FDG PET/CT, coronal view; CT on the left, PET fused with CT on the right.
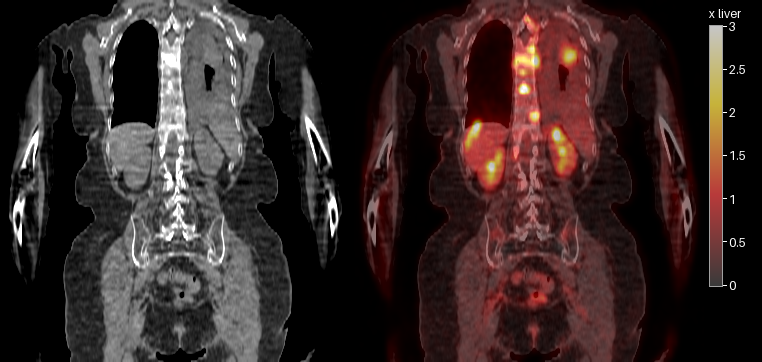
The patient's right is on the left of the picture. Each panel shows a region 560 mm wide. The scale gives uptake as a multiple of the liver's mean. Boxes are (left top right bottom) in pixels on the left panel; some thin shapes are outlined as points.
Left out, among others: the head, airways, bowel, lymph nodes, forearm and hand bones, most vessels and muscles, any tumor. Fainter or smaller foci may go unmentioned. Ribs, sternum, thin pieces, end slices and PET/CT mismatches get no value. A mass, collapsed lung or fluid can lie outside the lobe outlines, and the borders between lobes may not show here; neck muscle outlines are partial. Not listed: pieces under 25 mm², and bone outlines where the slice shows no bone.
The plane lies in the back part of the trunk.
Outlined structures:
Left kidney: (195 131 222 174); mean uptake 1.8 times the liver's
Right kidney: (124 147 149 189); mean uptake 1.8 times the liver's
Liver: (110 122 153 171) and (110 128 115 143); mean uptake on this slice 1.0 times the whole liver's mean
Left lower lobe: (204 66 214 89)
Right lower lobe: (112 31 157 127); mean uptake 0.3 times the liver's
Right upper lobe: (119 22 153 46); mean uptake 0.3 times the liver's
Spleen: (209 122 238 158); mean uptake 0.7 times the liver's
Left deep back muscles: (185 184 218 224) and (174 6 189 21); mean uptake 0.3 times the liver's
Right deep back muscles: (137 200 167 227) and (153 6 169 21); mean uptake 0.4 times the liver's
Left gluteus maximus: (217 237 260 361); mean uptake 0.3 times the liver's
Right gluteus maximus: (102 240 141 361); mean uptake 0.3 times the liver's
Left gluteus medius: (225 225 233 242)
Right gluteus medius: (123 222 132 246)
Right psoas: (152 150 156 171)
Left ilium: (207 218 224 264); mean uptake 0.3 times the liver's
Right ilium: (131 215 148 264); mean uptake 0.5 times the liver's
Sacrum: (145 231 210 264); mean uptake 0.2 times the liver's
Left humerus: (305 119 326 161); mean uptake 0.2 times the liver's
Right humerus: (24 131 38 164)
Left scapula: outline 215,6 219,12 223,12 224,16 227,16 228,19 231,19 232,22 235,22 236,30 241,31 241,33 244,34 244,40 238,40 234,25 231,24 227,18 222,18 221,15 215,15
Right scapula: outline 128,9 130,9 130,15 127,16 125,21 118,21 115,27 112,28 111,36 103,49 101,46 103,37 109,36 113,22 115,22 116,19 123,19 125,12 127,12
Vertebrae (parts of 15 levels): (170 0 173 8) and (168 12 175 21) and (158 22 169 30) and (173 25 184 30) and (161 37 180 52) and (161 53 179 68) and (161 69 180 80) and (160 81 181 93) and (161 97 184 108) and (159 109 184 127) and (158 125 185 143) and (160 147 164 155) and (179 147 183 155) and (176 159 190 186) and (159 165 171 186) and (182 178 187 186) and (163 181 168 189) and (168 187 185 205) and (173 203 183 214) and outline 178,215 185,225 189,225 189,230 188,227 170,227 169,230 163,230 163,228 169,228 170,225 173,225; mean uptake 0.9 times the liver's outside the foci
Right ribs: (147 19 155 24) and (113 34 121 49) and (159 34 162 43) and (110 56 114 68) and (108 75 112 86) and (110 97 112 105) and (108 119 110 130) and (106 144 108 152)
Left ribs: outline 201,12 210,12 210,15 213,16 214,19 218,19 218,21 221,22 222,27 220,27 220,25 217,24 216,21 212,21 211,18 201,18 and (186 22 191 27) and (179 34 183 43) and (226 37 232 49) and (231 56 235 68) and (231 75 235 86) and (231 94 235 105) and (236 119 238 130) and (239 144 241 155) and (229 162 233 171)
Increased uptake in or close to the left kidney lies at (198 128 208 143) and (205 147 211 155); highest among them: peak over 3 x liver, where the scale ends. On PET there is increased uptake at (133 162 141 177) and (144 156 145 161), in or next to the right kidney (brightest of these: peak over 3 x liver, where the scale ends).
There is a focus of increased uptake in the spine (peak over 3 x liver, where the scale ends), at (165 84 175 93). A focus of increased uptake lies in the chest, right of the midline, next to the liver and the right lower lobe, at (114 122 126 136); peak over 3 x liver, where the scale ends. Focal uptake at the edge of the spine, at (159 44 184 68): peak over 3 x liver, where the scale ends. A focus of increased uptake lies in the spine, at (177 112 183 118); peak uptake 2.8 times the liver's mean. A focus of increased uptake lies in the chest, left of the midline, at (208 47 222 65); peak uptake 2.6 times the liver's mean. At the edge of a vertebra, degenerative change or muscle can take up FDG; infection, inflammation or a tumor can look the same.
There is also increased uptake at (113 140 115 146) (peak uptake 2.2 times the liver's mean).